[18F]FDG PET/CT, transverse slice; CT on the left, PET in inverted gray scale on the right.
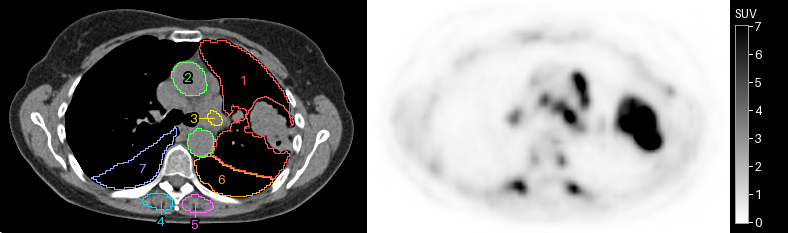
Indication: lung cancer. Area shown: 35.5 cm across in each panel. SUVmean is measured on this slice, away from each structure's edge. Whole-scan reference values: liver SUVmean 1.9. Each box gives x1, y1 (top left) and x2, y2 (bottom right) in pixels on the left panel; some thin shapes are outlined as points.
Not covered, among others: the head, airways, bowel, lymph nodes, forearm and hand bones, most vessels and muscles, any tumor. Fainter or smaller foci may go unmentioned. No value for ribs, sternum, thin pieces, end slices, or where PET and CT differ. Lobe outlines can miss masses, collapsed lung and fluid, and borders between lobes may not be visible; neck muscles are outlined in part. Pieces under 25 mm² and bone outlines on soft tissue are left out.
Chest.
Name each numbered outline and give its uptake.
1: upper lobe of the left lung, mean SUV 0.4, well below the liver
2: aorta, mean SUV 1.1, below the liver
3: pulmonary artery
4: right paraspinal muscles
5: left paraspinal muscles, mean SUV 0.8
6: lower lobe of the left lung, mean SUV 0.5 away from the focus, well below the liver
7: lower lobe of the right lung, mean SUV 0.6, well below the liver
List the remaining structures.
Upper lobe of the right lung: x1=65 y1=36 x2=196 y2=176; mean SUV 0.3 away from the focus, well below the liver
Left scapula: outline 321,130 327,131 328,136 316,146 303,171 287,187 289,181 303,166 314,146 316,136
Right scapula: x1=31 y1=112 x2=64 y2=166
Sternum: x1=172 y1=31 x2=201 y2=41
Vertebrae (parts of two levels): x1=162 y1=145 x2=192 y2=178 and x1=162 y1=182 x2=172 y2=189 and x1=160 y1=183 x2=193 y2=202 and x1=180 y1=183 x2=190 y2=190; mean SUV 1.2
Right ribs: x1=70 y1=77 x2=79 y2=95 and x1=59 y1=103 x2=65 y2=118 and x1=59 y1=125 x2=64 y2=142 and x1=70 y1=156 x2=84 y2=179 and outline 160,173 162,174 160,180 138,196 114,195 119,191 147,185 154,181
Left ribs: x1=287 y1=90 x2=295 y2=105 and x1=296 y1=114 x2=303 y2=127 and x1=293 y1=136 x2=299 y2=152 and x1=271 y1=170 x2=287 y2=192 and x1=191 y1=175 x2=233 y2=201
An area of increased uptake lies in the left lung field, in or next to the upper lobe of the left lung, covering x1=247 y1=95 x2=296 y2=153; peak above the display maximum of SUV 7. Focal uptake in the chest, near the midline, next to the aorta and the pulmonary artery, at x1=171 y1=93 x2=210 y2=125: peak above the display maximum of SUV 7. Focal uptake in the chest, left of the midline, next to the upper lobe of the left lung and the aorta, at x1=205 y1=71 x2=223 y2=107: peak above the display maximum of SUV 7. There is a focus of increased uptake at the edge of the lower lobe of the left lung (peak above the display maximum of SUV 7), at x1=199 y1=181 x2=217 y2=194. Focal uptake in the chest, right of the midline, next to the lower lobe of the right lung and the right paraspinal muscles, at x1=137 y1=178 x2=160 y2=195: peak above the display maximum of SUV 7. There is a focus of increased uptake at the edge of the upper lobe of the right lung (SUV up to 4.0 here), at x1=142 y1=110 x2=153 y2=123.